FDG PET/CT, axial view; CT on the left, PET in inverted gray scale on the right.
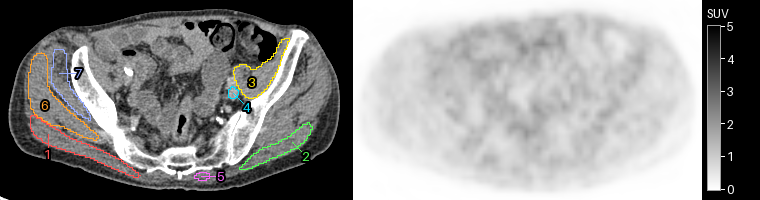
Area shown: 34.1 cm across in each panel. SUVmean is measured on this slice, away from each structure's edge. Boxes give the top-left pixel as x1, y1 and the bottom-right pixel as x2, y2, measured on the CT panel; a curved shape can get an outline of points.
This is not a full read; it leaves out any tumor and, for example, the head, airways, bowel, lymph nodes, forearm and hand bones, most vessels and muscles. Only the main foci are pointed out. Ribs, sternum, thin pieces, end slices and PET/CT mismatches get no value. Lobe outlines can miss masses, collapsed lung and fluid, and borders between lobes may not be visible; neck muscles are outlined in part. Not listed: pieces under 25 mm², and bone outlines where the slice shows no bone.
Pelvis.
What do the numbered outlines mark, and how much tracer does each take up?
1: right gluteus maximus, SUVmean 0.7
2: left gluteus maximus, SUVmean 0.7
3: left iliopsoas, SUVmean 1.1
4: left iliac vein
5: left deep back muscles
6: right gluteus medius, SUVmean 0.8
7: right gluteus minimus, SUVmean 0.8
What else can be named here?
Left iliac artery: x1=227 y1=76 x2=235 y2=85
Right iliac artery: x1=124 y1=64 x2=132 y2=74
Right iliac vein: x1=124 y1=75 x2=130 y2=85
Right deep back muscles: x1=154 y1=172 x2=167 y2=177
Left gluteus medius: outline 316,58 323,62 327,75 327,92 321,105 280,134 262,142 262,133 273,116 310,91 315,81 311,67; SUVmean 0.8
Left gluteus minimus: outline 304,44 312,53 306,88 287,105 271,111 295,77; SUVmean 0.7
Right iliopsoas: outline 73,36 87,39 93,51 118,70 120,81 112,91 105,91 97,81 91,71 87,50 76,45; SUVmean 1.1
Left ilium: outline 295,30 306,33 307,38 298,53 289,85 264,113 260,129 246,154 238,162 230,163 230,138 238,113 270,86; SUVmean 1.2
Right ilium: outline 81,47 86,50 87,65 93,78 115,107 117,126 123,130 126,139 121,157 114,149 110,133 97,123 74,89 71,67 74,52; SUVmean 1.2
Sacrum: outline 231,116 237,116 237,120 230,132 229,158 220,166 196,169 179,177 178,172 186,170 186,165 174,166 173,174 160,168 147,171 131,163 125,151 127,143 132,143 145,155 157,158 165,150 193,146 195,157 204,159 216,151 216,136 221,134; SUVmean 1.1